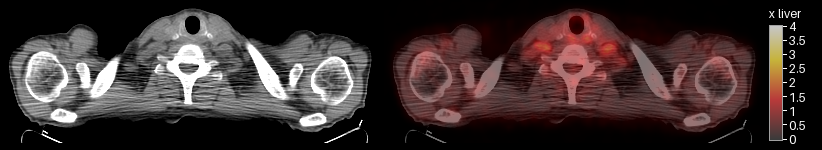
PET/CT with FDG, transverse slice; CT on the left, PET fused with CT on the right.
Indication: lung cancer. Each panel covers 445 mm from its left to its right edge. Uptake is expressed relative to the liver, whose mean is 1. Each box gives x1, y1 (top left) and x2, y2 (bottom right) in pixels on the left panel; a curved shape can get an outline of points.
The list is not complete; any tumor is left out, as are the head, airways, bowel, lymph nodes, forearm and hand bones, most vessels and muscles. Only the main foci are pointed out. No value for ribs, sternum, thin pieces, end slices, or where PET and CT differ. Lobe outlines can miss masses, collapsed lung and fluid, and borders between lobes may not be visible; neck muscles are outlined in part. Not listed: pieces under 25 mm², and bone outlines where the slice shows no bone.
Level of the lower cervical spine.
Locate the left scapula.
At x1=301 y1=112 x2=325 y2=124 and x1=287 y1=66 x2=301 y2=91.
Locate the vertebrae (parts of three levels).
At x1=181 y1=45 x2=198 y2=51 and outline 180,50 187,55 195,55 199,51 205,63 213,60 217,62 206,74 194,80 190,103 184,102 184,88 179,77 157,58 163,56 172,60 and x1=155 y1=65 x2=163 y2=73 and x1=214 y1=72 x2=221 y2=78.
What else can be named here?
Right paraspinal muscles (part): x1=158 y1=76 x2=179 y2=99; about 0.5 x liver
Left paraspinal muscles (part): x1=194 y1=81 x2=215 y2=103; about 0.5 x liver
Right scapula: x1=51 y1=108 x2=75 y2=121 and x1=77 y1=64 x2=91 y2=90; about 0.5 x liver
Left humerus: x1=311 y1=56 x2=352 y2=104; about 0.4 x liver
Right humerus: x1=25 y1=51 x2=68 y2=101; about 0.4 x liver
Left clavicle: outline 250,47 278,77 281,84 293,91 291,98 279,99 268,90; about 0.4 x liver
Right clavicle: x1=84 y1=64 x2=114 y2=98; about 0.5 x liver
A focus of increased uptake lies in the lower neck, right of the midline, beside the spine, at x1=151 y1=42 x2=166 y2=51; up to 1.8 x liver. Focal uptake in the lower neck, far left of the midline, at x1=218 y1=43 x2=230 y2=53: up to 1.8 x liver.